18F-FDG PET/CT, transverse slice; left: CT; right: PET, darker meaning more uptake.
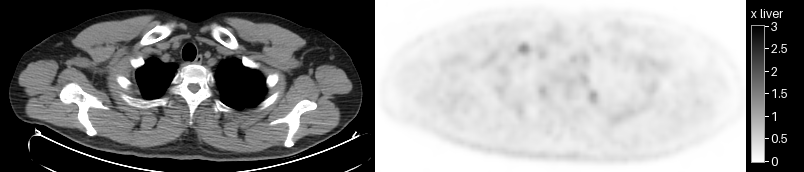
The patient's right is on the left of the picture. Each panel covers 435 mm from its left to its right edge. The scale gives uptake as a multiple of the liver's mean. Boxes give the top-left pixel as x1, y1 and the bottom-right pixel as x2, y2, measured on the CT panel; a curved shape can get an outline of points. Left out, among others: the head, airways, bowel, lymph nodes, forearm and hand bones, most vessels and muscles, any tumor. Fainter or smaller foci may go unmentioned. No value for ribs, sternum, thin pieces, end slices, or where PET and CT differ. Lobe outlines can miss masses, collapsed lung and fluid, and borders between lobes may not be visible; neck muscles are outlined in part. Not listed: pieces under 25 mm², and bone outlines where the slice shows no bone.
The slice passes through the thoracic inlet.
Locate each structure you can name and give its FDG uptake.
Anatomy and uptake:
Left upper lobe: x1=215 y1=59 x2=265 y2=109; mean uptake 0.2 times the liver's
Right upper lobe: x1=135 y1=58 x2=176 y2=99; mean uptake 0.3 times the liver's
Left deep back muscles: x1=196 y1=101 x2=216 y2=126; mean uptake 0.4 times the liver's
Right deep back muscles: x1=164 y1=96 x2=188 y2=124; mean uptake 0.4 times the liver's
Left clavicle: x1=214 y1=27 x2=238 y2=48; mean uptake 0.2 times the liver's
Right clavicle: x1=141 y1=26 x2=169 y2=45
Left scapula: outline 305,99 314,102 316,106 300,115 293,143 286,145 288,125 284,122 272,123 284,117; mean uptake 0.3 times the liver's
Right scapula: x1=60 y1=84 x2=103 y2=134; mean uptake 0.4 times the liver's
Vertebrae (parts of two levels): x1=181 y1=65 x2=206 y2=76 and x1=171 y1=77 x2=210 y2=115
Right ribs: x1=131 y1=58 x2=143 y2=67 and x1=174 y1=74 x2=180 y2=81 and x1=119 y1=77 x2=130 y2=88 and x1=123 y1=96 x2=166 y2=107
Left ribs: x1=243 y1=57 x2=256 y2=68 and x1=267 y1=75 x2=277 y2=86 and x1=262 y1=93 x2=277 y2=108 and x1=216 y1=101 x2=232 y2=114